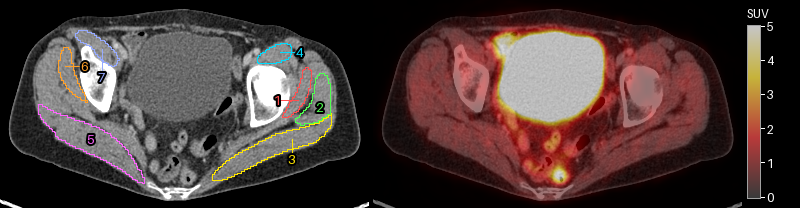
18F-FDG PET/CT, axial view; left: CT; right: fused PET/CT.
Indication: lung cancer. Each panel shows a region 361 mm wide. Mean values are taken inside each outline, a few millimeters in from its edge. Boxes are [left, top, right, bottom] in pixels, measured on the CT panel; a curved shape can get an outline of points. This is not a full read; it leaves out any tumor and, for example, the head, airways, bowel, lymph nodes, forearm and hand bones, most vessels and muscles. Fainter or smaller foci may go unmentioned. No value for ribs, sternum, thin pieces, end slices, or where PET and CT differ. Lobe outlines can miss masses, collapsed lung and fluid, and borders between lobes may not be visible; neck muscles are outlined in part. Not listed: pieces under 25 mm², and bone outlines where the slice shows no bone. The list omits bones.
The slice passes through the pelvis.
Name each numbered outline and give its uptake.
1: left gluteus minimus, mean SUV 0.9
2: left gluteus medius, mean SUV 0.9
3: left gluteus maximus, mean SUV 0.8
4: left iliopsoas muscle, mean SUV 1.0
5: right gluteus maximus, mean SUV 0.8
6: right gluteus minimus, mean SUV 0.9
7: right iliopsoas muscle, mean SUV 1.0
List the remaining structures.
Bladder: [129, 32, 231, 116]; peak above the display maximum of SUV 5
Left external iliac or femoral artery: [254, 47, 259, 54]
Right external iliac or femoral artery: [112, 41, 119, 48]
Left external iliac or femoral vein: [243, 52, 251, 65]
Right external iliac or femoral vein: [118, 47, 127, 59]
Right gluteus medius: [35, 50, 70, 112]; mean SUV 1.0
There is also increased uptake at [180, 169, 190, 180] (peak above the display maximum of SUV 5), outside the named organs.